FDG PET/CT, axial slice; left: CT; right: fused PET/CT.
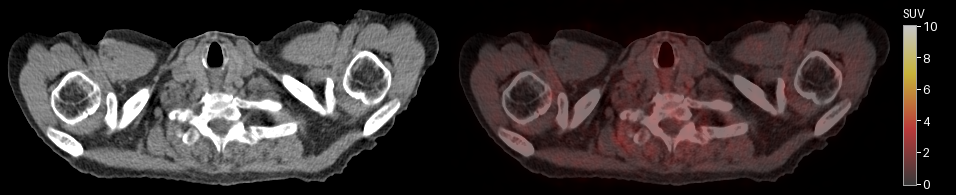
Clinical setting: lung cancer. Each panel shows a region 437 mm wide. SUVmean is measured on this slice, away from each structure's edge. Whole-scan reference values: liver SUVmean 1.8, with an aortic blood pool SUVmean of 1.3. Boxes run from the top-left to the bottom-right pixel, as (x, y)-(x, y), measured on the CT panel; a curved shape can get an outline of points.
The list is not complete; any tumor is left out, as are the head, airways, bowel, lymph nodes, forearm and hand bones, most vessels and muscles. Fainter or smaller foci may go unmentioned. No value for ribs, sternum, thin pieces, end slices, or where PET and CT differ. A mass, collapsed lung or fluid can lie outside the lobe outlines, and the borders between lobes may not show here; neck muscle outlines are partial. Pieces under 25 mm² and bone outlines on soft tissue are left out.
Lower neck and top of the chest.
| Structure | Location | Uptake |
|---|---|---|
| left thyroid lobe | (226, 49)-(242, 81) | - |
| right thyroid lobe | (187, 51)-(205, 80) | - |
| left deep back muscles | (227, 141)-(259, 167) | SUVmean about 1.1 |
| right deep back muscles | (186, 138)-(214, 163) | SUVmean about 1.2 |
| left clavicle | outline (285, 76) (306, 86) (331, 115) (324, 115) (300, 100) (285, 85) | SUVmean about 0.6 |
| right clavicle | (115, 90)-(148, 129) | SUVmean about 0.6 |
| left humerus | (343, 50)-(390, 104) | SUVmean about 0.4 |
| right humerus | (51, 71)-(100, 124) | SUVmean about 0.4 |
| left scapula | (364, 99)-(398, 134) and (324, 80)-(336, 114) | SUVmean about 0.6 |
| right scapula | (47, 127)-(82, 155) and (103, 94)-(118, 131) | SUVmean about 0.9 |
| vertebrae (parts of three levels) | (201, 93)-(232, 107) and outline (230, 105) (238, 109) (238, 119) (222, 116) (206, 122) (216, 136) (224, 137) (232, 132) (233, 138) (220, 151) (213, 140) (195, 125) (179, 121) (185, 112) (200, 116) (205, 106) (221, 109) and (231, 123)-(256, 144) and (182, 131)-(196, 144) | SUVmean about 1.3 |
| right rib | (169, 111)-(183, 119) | - |
| left ribs | (238, 100)-(280, 110) and (251, 123)-(296, 137) | - |